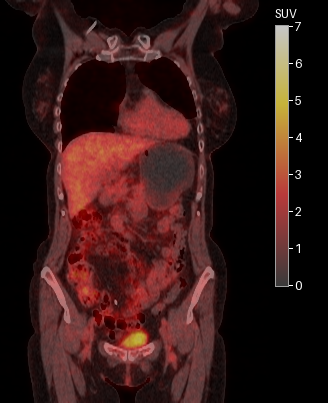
FDG PET/CT, coronal slice; fused image.
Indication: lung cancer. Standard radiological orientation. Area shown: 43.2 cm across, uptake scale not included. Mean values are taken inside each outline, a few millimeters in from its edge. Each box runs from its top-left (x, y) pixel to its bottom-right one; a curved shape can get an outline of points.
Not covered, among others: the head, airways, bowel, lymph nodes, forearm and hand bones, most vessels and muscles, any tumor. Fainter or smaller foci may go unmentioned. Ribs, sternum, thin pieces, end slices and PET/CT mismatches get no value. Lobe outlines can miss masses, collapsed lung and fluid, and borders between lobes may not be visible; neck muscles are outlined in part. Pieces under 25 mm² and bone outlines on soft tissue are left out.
The plane lies in the front part of the trunk.
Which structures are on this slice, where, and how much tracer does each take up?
Anatomy and uptake:
- Bladder: (120, 332) to (146, 350); SUV up to 5.3 here
- Liver: (62, 133) to (155, 216); mean SUV 2.7
- Lower lobe of the right lung: (60, 109) to (113, 149); mean SUV 0.3, well below the liver
- Middle lobe of the right lung: (60, 90) to (122, 125); mean SUV 0.3, well below the liver
- Upper lobe of the left lung: (136, 58) to (195, 117); mean SUV 0.3, well below the liver
- Upper lobe of the right lung: (65, 62) to (124, 96); mean SUV 0.3, well below the liver
- Pancreas: (110, 184) to (125, 201) and (134, 186) to (144, 200); mean SUV 2.1, below the liver
- Stomach with its contents: (139, 142) to (193, 209); mean SUV 0.5, well below the liver
- Heart muscle: outline (165, 107) (166, 109) (174, 109) (181, 112) (188, 120) (190, 132) (187, 136) (172, 140) (159, 132) (154, 123) (154, 118) (156, 112)
- Right atrium: (116, 101) to (127, 128); mean SUV 1.2, below the liver
- Left ventricle: (163, 112) to (187, 136); mean SUV 2.0, below the liver
- Right ventricle: (126, 94) to (166, 140); mean SUV 1.8, below the liver
- Left external iliac or femoral artery: (161, 317) to (166, 325)
- Left femoral artery: (171, 352) to (174, 357)
- Right external iliac or femoral artery: (88, 317) to (92, 325)
- Right femoral artery: (81, 349) to (85, 355)
- Left external iliac or femoral vein: (159, 324) to (170, 355)
- Right external iliac or femoral vein: (86, 324) to (92, 351)
- Portal or splenic vein: (109, 171) to (113, 175)
- Pulmonary artery: (144, 90) to (150, 93)
- Right gluteus medius: (40, 294) to (47, 321)
- Left gluteus minimus: (199, 289) to (207, 312); mean SUV 1.0
- Right gluteus minimus: (46, 285) to (58, 320); mean SUV 0.9
- Left iliopsoas muscle: (167, 283) to (196, 351); mean SUV 1.0
- Right iliopsoas muscle: (64, 294) to (87, 351); mean SUV 1.1
- Left iliac bone: outline (206, 266) (209, 266) (213, 273) (202, 285) (198, 297) (191, 307) (191, 320) (187, 323) (187, 313) (191, 305) (192, 296); mean SUV 1.4
- Left pubis: (128, 343) to (153, 361); mean SUV 1.7
- Right iliac bone: outline (44, 266) (50, 268) (59, 290) (63, 294) (69, 321) (65, 321) (65, 309) (60, 305) (53, 287) (41, 276) (41, 270); mean SUV 1.4
- Right pubis: (104, 343) to (125, 361); mean SUV 1.8
- Left clavicle: (138, 36) to (149, 48); mean SUV 0.5
- Right clavicle: (107, 37) to (116, 50)
- Sternum: (111, 45) to (145, 61)
- Right ribs: (75, 62) to (80, 68) and (64, 81) to (66, 85) and (57, 94) to (62, 100) and (55, 109) to (59, 115) and (57, 124) to (61, 130) and (58, 142) to (61, 151) and (57, 163) to (59, 173) and (57, 187) to (62, 198)
- Left ribs: (157, 52) to (160, 55) and (174, 62) to (179, 66) and (187, 77) to (190, 83) and (191, 92) to (195, 100) and (196, 109) to (200, 117) and (197, 124) to (201, 132) and (198, 141) to (202, 151) and (200, 165) to (202, 177) and (196, 187) to (201, 198)